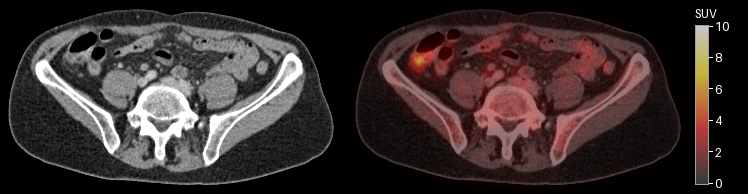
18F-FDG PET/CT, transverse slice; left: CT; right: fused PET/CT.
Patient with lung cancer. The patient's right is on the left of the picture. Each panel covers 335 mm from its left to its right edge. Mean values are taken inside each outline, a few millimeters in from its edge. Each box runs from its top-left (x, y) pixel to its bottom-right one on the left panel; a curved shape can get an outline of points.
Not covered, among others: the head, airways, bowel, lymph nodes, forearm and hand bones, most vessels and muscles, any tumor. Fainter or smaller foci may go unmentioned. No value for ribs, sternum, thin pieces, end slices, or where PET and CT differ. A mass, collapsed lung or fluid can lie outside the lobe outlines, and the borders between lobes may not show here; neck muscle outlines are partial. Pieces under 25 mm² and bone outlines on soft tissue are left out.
The slice passes through the pelvis.
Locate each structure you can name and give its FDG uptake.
Left common iliac artery: (180, 80) to (193, 91). Right iliac artery at (146, 70) to (156, 79). Left iliac vein at (161, 77) to (191, 96). Right common iliac vein: (137, 77) to (146, 86). Left deep back muscles, (167, 143) to (199, 170), SUVmean 0.8. The right deep back muscles are at (120, 134) to (154, 166), SUVmean 0.8. Left gluteus medius outline (297, 80) (300, 81) (299, 96) (288, 111) (253, 136) (230, 150) (224, 150) (224, 140) (237, 124) (270, 103): SUVmean 0.8. Right gluteus medius, outline (47, 87) (60, 90) (79, 104) (93, 118) (99, 136) (90, 133) (83, 123) (50, 96), SUVmean 1.0. Left psoas, (200, 75) to (234, 105), SUVmean 1.3. The left iliacus is at outline (271, 80) (273, 80) (270, 86) (256, 100) (233, 111) (227, 111) (229, 107) (247, 95) (253, 94). Right psoas (101, 70) to (134, 103): SUVmean 1.4. The left ilium is at outline (291, 52) (299, 58) (300, 73) (267, 102) (240, 117) (220, 141) (216, 159) (206, 165) (203, 151) (209, 139) (212, 118) (236, 112) (257, 100) (272, 85) (280, 73) (284, 57), SUVmean 1.7. Right ilium, outline (43, 58) (67, 86) (110, 114) (119, 138) (119, 145) (113, 153) (109, 153) (104, 145) (101, 129) (92, 115) (62, 89) (37, 76) (35, 64), SUVmean 1.4. Vertebra, (127, 86) to (197, 159), SUVmean 2.1.
There is increased uptake outside the named organs at (66, 55) to (80, 67) (peak SUV 6.1 in this picture).